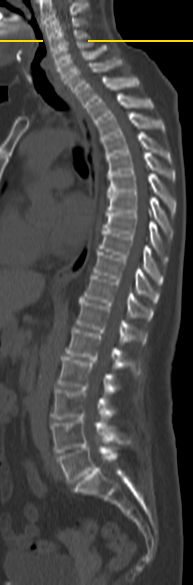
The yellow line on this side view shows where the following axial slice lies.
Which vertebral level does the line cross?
Level: C4.
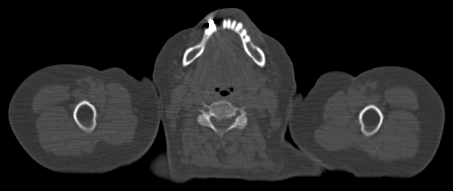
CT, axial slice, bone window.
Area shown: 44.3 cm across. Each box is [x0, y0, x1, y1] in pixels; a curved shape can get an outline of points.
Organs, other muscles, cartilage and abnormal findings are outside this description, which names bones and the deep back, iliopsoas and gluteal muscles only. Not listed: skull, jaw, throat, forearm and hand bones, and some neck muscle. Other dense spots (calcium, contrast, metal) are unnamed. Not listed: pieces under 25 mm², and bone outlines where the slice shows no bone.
The C4 vertebra is at outline 218,101 229,102 237,108 243,107 245,111 244,115 237,109 229,117 210,115 209,121 218,131 223,131 222,134 198,121 198,116 203,114 200,110 204,113 209,110 203,104 and [227, 119, 246, 129]. The part of C5 is at [237, 115, 246, 121]. Left humerus at [358, 104, 383, 136]. Right humerus: [73, 100, 96, 132].